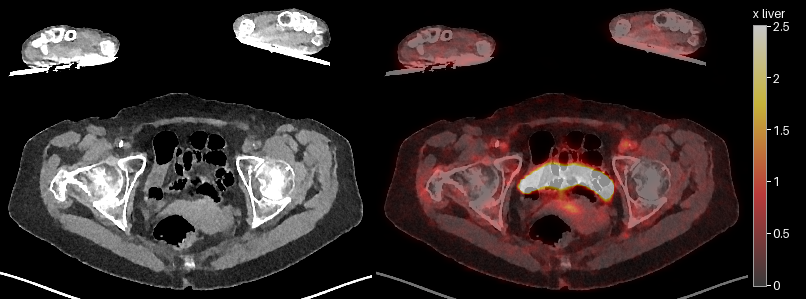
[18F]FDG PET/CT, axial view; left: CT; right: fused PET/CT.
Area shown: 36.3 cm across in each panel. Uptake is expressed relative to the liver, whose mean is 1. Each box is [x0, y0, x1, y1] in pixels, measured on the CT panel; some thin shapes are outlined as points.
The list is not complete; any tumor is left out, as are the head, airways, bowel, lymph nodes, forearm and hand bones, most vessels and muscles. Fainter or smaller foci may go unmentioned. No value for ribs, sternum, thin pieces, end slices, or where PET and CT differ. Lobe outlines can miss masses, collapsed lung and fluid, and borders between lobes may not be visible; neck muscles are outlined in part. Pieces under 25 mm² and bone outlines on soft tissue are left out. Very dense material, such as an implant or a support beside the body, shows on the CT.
Pelvis.
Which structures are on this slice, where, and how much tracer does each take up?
| Structure | Location | Uptake |
|---|---|---|
| left external iliac or femoral artery | [253, 140, 260, 147] | - |
| right femoral artery | [115, 140, 123, 147] | - |
| left external iliac or femoral vein | [243, 141, 251, 151] | - |
| right femoral vein | [123, 141, 131, 151] | - |
| left gluteus maximus | outline 329,192 332,194 331,207 299,236 238,264 222,268 213,265 219,255 302,214 | about 0.2 x liver |
| right gluteus maximus | outline 50,204 149,249 162,260 163,267 160,270 146,267 64,227 50,213 | about 0.2 x liver |
| left gluteus medius | [307, 163, 329, 205] | about 0.3 x liver |
| left gluteus minimus | [296, 157, 312, 200] | - |
| left iliopsoas muscle | [263, 137, 286, 156] | about 0.3 x liver |
| right iliopsoas muscle | [87, 138, 112, 156] | about 0.2 x liver |
| left pelvic bone around the acetabulum | [236, 156, 290, 227] | about 0.4 x liver |
| right acetabulum, superior pubic ramus and ischium | outline 136,154 144,156 146,164 127,196 124,210 126,228 122,230 102,215 93,202 121,189 122,173 118,160 | about 0.5 x liver |
| coccyx or lowest sacrum | [185, 259, 193, 267] | - |
| left femur | [257, 159, 295, 199] | about 0.1 x liver |
| right femur | [50, 160, 121, 201] | about 0.2 x liver |
There is also increased uptake at [143, 164, 237, 198] (peak above the display maximum of 2.5 x liver).